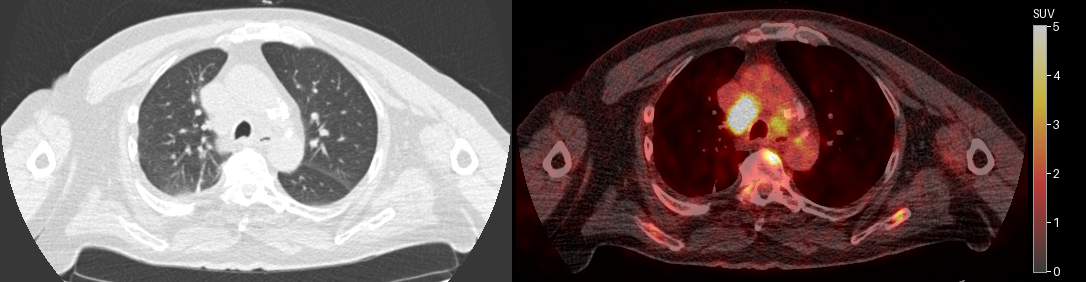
FDG PET/CT, axial view (lung window); CT on the left, PET fused with CT on the right.
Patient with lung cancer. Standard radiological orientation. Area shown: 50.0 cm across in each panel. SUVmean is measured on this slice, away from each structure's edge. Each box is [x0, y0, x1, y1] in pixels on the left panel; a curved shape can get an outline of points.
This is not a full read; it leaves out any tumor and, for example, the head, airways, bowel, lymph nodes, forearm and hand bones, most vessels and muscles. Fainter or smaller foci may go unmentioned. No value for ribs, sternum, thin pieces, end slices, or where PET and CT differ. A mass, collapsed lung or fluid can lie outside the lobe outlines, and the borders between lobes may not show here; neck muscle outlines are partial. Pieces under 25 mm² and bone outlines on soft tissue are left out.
The slice passes through the chest.
[{"structure": "lower lobe of the left lung", "location": "[278, 165, 353, 205]", "uptake": "mean SUV 0.6"}, {"structure": "upper lobe of the left lung", "location": "[261, 41, 377, 187]", "uptake": "mean SUV 0.5"}, {"structure": "upper lobe of the right lung", "location": "[138, 49, 231, 196]", "uptake": "mean SUV 0.6"}, {"structure": "aorta", "location": "[228, 66, 285, 120] and [268, 135, 303, 170]", "uptake": "mean SUV 1.8"}, {"structure": "left paraspinal muscles", "location": "[251, 206, 287, 233]", "uptake": "mean SUV 0.6"}, {"structure": "right paraspinal muscles", "location": "[204, 205, 239, 233]", "uptake": "mean SUV 0.6"}, {"structure": "left humerus", "location": "[451, 138, 477, 174]", "uptake": "mean SUV 0.4"}, {"structure": "right humerus", "location": "[27, 141, 54, 177]", "uptake": "mean SUV 0.6"}, {"structure": "left scapula", "location": "outline 387,208 391,208 394,213 391,218 374,228 362,226 342,242 336,242 336,237 344,235"}, {"structure": "right scapula", "location": "outline 122,220 136,225 167,245 162,249 156,249 140,241 125,228", "uptake": "mean SUV 1.7"}, {"structure": "sternum", "location": "[241, 23, 283, 40]"}, {"structure": "vertebrae (parts of two levels)", "location": "[232, 150, 269, 181] and outline 230,163 238,163 242,174 261,182 267,196 283,203 283,210 278,212 260,199 239,204 219,198 232,187 235,179 and [239, 217, 246, 230]", "uptake": "mean SUV 1.7 away from the focus"}, {"structure": "right ribs", "location": "[151, 57, 176, 82] and [129, 106, 137, 122] and [129, 138, 136, 160] and [224, 176, 232, 186] and outline 137,185 161,202 190,208 182,213 163,213 144,199"}, {"structure": "left ribs", "location": "[361, 78, 382, 116] and [368, 151, 382, 182] and outline 269,176 278,192 300,205 312,209 344,208 333,216 317,221 288,210 266,186"}]
There is a focus of increased uptake in the chest, right of the midline, next to the upper lobe of the right lung and the aorta (peak above the display maximum of SUV 5), at [211, 95, 241, 132]. Focal uptake in the spine, at [251, 152, 261, 162]: peak above the display maximum of SUV 5. A focus of increased uptake lies in the chest, near the midline, at [255, 118, 268, 129]; SUV up to 3.8 here.